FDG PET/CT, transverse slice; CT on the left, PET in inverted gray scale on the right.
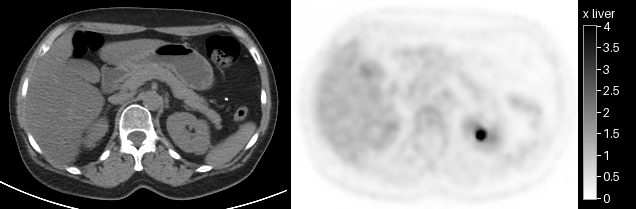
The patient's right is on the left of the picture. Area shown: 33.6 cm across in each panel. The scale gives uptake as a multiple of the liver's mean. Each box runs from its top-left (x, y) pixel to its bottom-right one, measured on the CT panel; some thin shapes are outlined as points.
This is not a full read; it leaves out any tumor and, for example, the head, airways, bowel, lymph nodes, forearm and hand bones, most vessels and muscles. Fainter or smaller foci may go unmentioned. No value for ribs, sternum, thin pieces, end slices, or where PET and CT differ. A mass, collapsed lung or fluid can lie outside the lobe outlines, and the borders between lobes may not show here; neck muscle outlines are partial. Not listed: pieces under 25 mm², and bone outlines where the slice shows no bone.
The slice passes through the abdomen.
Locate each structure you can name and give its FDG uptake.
On this slice:
- Gallbladder: (67, 59) to (99, 81); mean uptake 1.1 times the liver's
- Left kidney: (166, 112) to (210, 154); mean uptake 1.2 times the liver's
- Right kidney: (85, 118) to (107, 148); mean uptake 1.3 times the liver's
- Liver: (26, 32) to (103, 163) and (100, 39) to (165, 65); mean uptake on this slice 1.0 times the whole liver's mean
- Pancreas: outline (146, 63) (157, 63) (169, 69) (187, 89) (206, 100) (208, 108) (215, 110) (220, 116) (220, 127) (216, 127) (204, 113) (176, 97) (171, 87) (160, 77) (150, 76) (137, 88) (123, 89) (122, 83) (127, 75); mean uptake 0.7 times the liver's
- Spleen: (205, 122) to (256, 164)
- Stomach: (120, 43) to (213, 89); mean uptake 0.3 times the liver's
- Aorta: (141, 91) to (162, 109); mean uptake 0.8 times the liver's
- Inferior vena cava: (108, 92) to (129, 103)
- Left deep back muscles: (144, 149) to (188, 183); mean uptake 0.4 times the liver's
- Right deep back muscles: (88, 153) to (132, 185); mean uptake 0.5 times the liver's
- Vertebrae (parts of two levels): (120, 105) to (158, 151) and (125, 145) to (149, 169); mean uptake 1.0 times the liver's
- Right ribs: (40, 45) to (47, 53) and (22, 79) to (26, 95) and (29, 135) to (39, 152) and (100, 151) to (108, 159) and (66, 167) to (80, 173)
- Left ribs: (250, 48) to (260, 64) and (261, 90) to (265, 103) and (246, 134) to (257, 148) and (169, 150) to (179, 158) and (196, 166) to (211, 171)
On PET there is increased uptake at (184, 127) to (196, 141), in or next to the left kidney (peak above 4 times the liver's mean, the top of the scale).